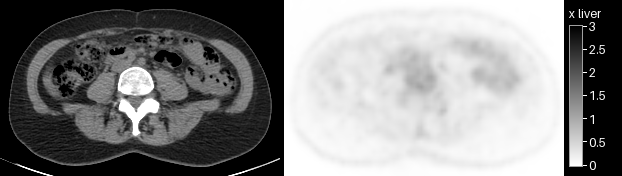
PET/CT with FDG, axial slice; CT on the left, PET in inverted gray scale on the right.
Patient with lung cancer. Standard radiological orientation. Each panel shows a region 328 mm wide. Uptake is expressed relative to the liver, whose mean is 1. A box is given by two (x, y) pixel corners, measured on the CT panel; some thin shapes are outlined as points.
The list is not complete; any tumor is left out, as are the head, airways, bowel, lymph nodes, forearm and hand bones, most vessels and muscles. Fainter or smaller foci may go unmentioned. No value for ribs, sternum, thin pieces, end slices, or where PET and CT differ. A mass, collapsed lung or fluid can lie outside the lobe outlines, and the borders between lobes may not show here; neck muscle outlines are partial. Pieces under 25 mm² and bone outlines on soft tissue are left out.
Abdomen.
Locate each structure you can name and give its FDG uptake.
Outlined structures:
- Liver: (42, 75)-(57, 96)
- Left common iliac artery: (139, 58)-(143, 63)
- Right common iliac artery: (128, 55)-(134, 60)
- Inferior vena cava: (111, 60)-(130, 70)
- Left deep back muscles: (142, 109)-(195, 144); mean uptake 0.3 times the liver's
- Right deep back muscles: (77, 108)-(129, 142); mean uptake 0.3 times the liver's
- Left psoas: (154, 71)-(185, 99); mean uptake 0.3 times the liver's
- Right psoas: (87, 72)-(114, 99); mean uptake 0.3 times the liver's
- Vertebrae (parts of two levels): (118, 67)-(153, 94) and (149, 99)-(158, 108) and outline (121, 102) (128, 104) (136, 113) (146, 102) (155, 108) (155, 111) (148, 111) (138, 121) (137, 134) (133, 133) (132, 120) (120, 110); mean uptake 0.9 times the liver's